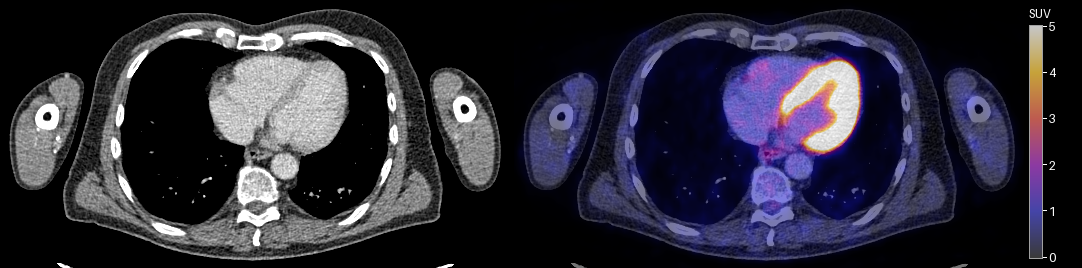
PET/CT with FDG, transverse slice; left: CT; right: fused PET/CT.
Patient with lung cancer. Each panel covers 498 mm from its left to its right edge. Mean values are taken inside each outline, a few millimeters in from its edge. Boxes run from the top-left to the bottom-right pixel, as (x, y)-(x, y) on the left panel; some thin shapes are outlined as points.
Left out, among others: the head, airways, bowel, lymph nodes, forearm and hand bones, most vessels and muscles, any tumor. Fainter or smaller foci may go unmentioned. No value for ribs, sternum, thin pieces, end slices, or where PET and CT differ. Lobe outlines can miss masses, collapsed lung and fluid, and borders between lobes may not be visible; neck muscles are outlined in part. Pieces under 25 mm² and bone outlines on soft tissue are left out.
The slice passes through the chest.
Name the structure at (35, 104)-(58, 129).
Right humerus, mean SUV 0.5.
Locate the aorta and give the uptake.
At (271, 153)-(297, 178); mean SUV 1.1.
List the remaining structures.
Right ventricle: (234, 55)-(313, 107); mean SUV 1.5
Left atrium: (266, 119)-(293, 143); mean SUV 1.4
Vertebrae (parts of two levels): (238, 168)-(277, 204) and (237, 210)-(279, 224) and (254, 228)-(259, 244); mean SUV 1.1
Upper lobe of the left lung: (306, 42)-(385, 107); mean SUV 0.3
Heart muscle: outline (320, 59) (336, 61) (347, 73) (347, 112) (339, 132) (327, 144) (316, 149) (301, 149) (294, 141) (316, 138) (328, 129) (337, 114) (341, 92) (337, 71) (330, 66) (317, 67) (296, 97) (283, 104) (274, 118) (269, 107) (275, 96) (303, 68); above the display maximum of SUV 5
Right paraspinal muscles: (206, 225)-(251, 247); mean SUV 0.6
Lower lobe of the right lung: (121, 65)-(242, 224); mean SUV 0.3
Middle lobe of the right lung: (137, 39)-(240, 86); mean SUV 0.3
Lower lobe of the left lung: (289, 104)-(387, 218); mean SUV 0.4
Right ribs: (127, 51)-(146, 77) and (117, 105)-(123, 126) and (112, 139)-(119, 158) and (120, 176)-(133, 201) and (154, 224)-(185, 235)
Left ventricle: (275, 67)-(340, 140); mean SUV 4.3
Left humerus: (453, 96)-(475, 122); mean SUV 0.4
Left ribs: (341, 38)-(353, 46) and (372, 53)-(388, 72) and (388, 93)-(394, 112) and (389, 125)-(396, 144) and (380, 159)-(390, 184) and (338, 204)-(367, 224)
IVC: (223, 133)-(253, 143)
Sternum: (236, 39)-(267, 49)
Left paraspinal muscles: (263, 222)-(316, 244); mean SUV 0.6
Right atrium: (209, 79)-(267, 141); mean SUV 1.2